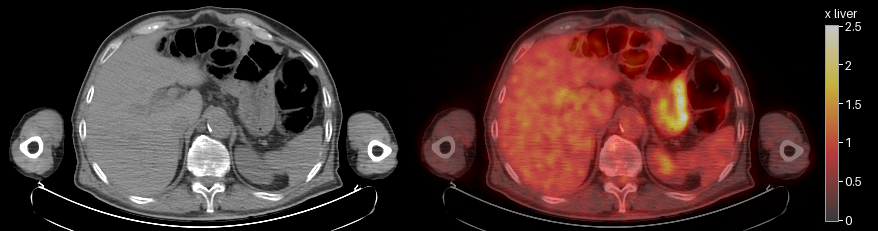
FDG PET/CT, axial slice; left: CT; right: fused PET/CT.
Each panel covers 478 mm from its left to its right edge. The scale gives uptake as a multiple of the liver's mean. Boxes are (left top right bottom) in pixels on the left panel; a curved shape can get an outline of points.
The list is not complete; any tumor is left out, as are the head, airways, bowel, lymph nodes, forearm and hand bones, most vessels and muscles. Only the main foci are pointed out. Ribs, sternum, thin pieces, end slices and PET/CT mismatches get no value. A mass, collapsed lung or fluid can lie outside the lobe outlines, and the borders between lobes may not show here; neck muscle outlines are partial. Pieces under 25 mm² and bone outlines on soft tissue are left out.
The slice passes through the abdomen.
Structures:
Left adrenal gland: (242 133 246 141)
Left kidney: (238 149 271 182); mean uptake 1.1 times the liver's
Liver: (88 35 205 194) and (243 39 250 47); here 1.0 times the whole liver's mean
Spleen: (263 126 321 184); mean uptake 0.8 times the liver's
Stomach: (220 43 280 135); mean uptake 1.1 times the liver's; in or next to it: peak above 2.5 times the liver's mean, the top of the scale
Aorta: (207 110 232 138); mean uptake 0.8 times the liver's
Inferior vena cava: (175 118 190 134)
Portal and splenic vein: (166 89 177 99)
Left deep back muscles: (215 190 260 210); mean uptake 0.4 times the liver's
Right deep back muscles: (161 190 204 209); mean uptake 0.4 times the liver's
Left humerus: (366 138 390 162); mean uptake 0.2 times the liver's
Right humerus: (20 136 42 158); mean uptake 0.2 times the liver's
Vertebra: (188 160 228 176) and outline 198,184 208,190 215,185 223,188 222,191 216,191 212,196 211,211 207,210 208,204 205,196 193,190 193,187
Right ribs: (101 46 114 62) and (87 86 92 102) and (79 120 84 138) and (92 161 106 182) and (130 196 153 203)
Left ribs: (302 51 317 66) and (323 88 330 105) and (326 121 331 140) and (307 163 320 180) and (254 192 281 199)